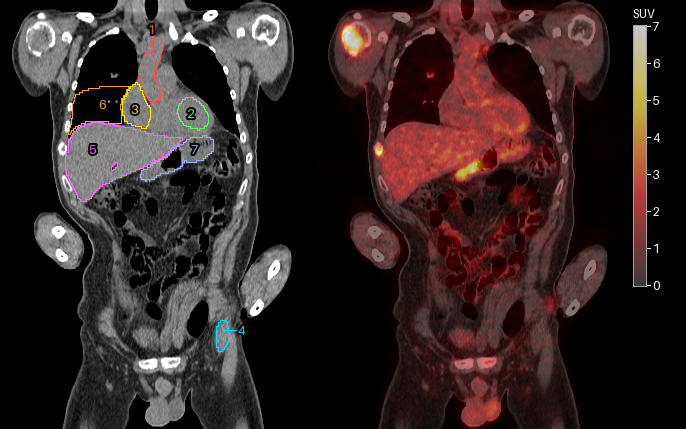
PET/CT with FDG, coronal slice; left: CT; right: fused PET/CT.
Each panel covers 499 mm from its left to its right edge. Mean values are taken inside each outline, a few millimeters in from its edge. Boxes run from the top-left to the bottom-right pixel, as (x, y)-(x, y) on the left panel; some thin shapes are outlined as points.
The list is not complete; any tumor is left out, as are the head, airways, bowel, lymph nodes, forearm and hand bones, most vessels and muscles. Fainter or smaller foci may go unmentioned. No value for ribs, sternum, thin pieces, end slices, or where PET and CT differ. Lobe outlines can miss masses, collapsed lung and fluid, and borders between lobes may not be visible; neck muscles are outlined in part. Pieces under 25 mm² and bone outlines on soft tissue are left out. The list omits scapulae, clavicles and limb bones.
The plane lies in the front part of the trunk.
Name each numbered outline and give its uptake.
1: aorta, SUVmean 1.8
2: left ventricle, SUVmean 2.0
3: right atrium, SUVmean 1.5
4: left iliopsoas
5: liver, SUVmean 2.2
6: right middle lobe, SUVmean 0.6
7: stomach, SUVmean 2.9; within 1 cm of its outline or inside it: peak SUV 6.7 in this picture
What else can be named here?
Left upper lobe: (171, 43)-(238, 134); SUVmean 0.5
Right upper lobe: (75, 34)-(135, 93); SUVmean 0.6
Pancreas: (163, 178)-(168, 186)
Myocardium: (163, 90)-(213, 132); SUVmean 2.3
Right ventricle: (147, 105)-(179, 132); SUVmean 1.7
Main pulmonary artery: (157, 64)-(175, 93); SUVmean 1.4
Left hip bone: (161, 356)-(179, 368); SUVmean 2.2
Right hip bone: (139, 358)-(156, 368)
Right ribs: (106, 28)-(117, 35) and (89, 41)-(95, 46) and (77, 58)-(82, 66) and (72, 81)-(76, 89) and (68, 103)-(71, 110) and (65, 122)-(69, 130) and (59, 142)-(65, 153) and (62, 174)-(70, 188)
Left ribs: (183, 32)-(196, 44) and (209, 47)-(213, 51) and (223, 66)-(227, 74) and (230, 90)-(234, 98) and (236, 114)-(239, 123) and (240, 133)-(245, 141) and (247, 154)-(250, 162) and (240, 178)-(246, 192)
There is a focus of increased uptake at the level of the chest, 19 cm right of the midline (peak above SUV 7, the top of the scale), at (24, 24)-(50, 55). A focus of increased uptake lies at the edge of a right rib, at (60, 148)-(65, 154); peak SUV 5.7 in this picture.